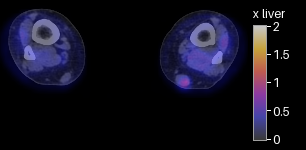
FDG PET/CT, axial view; PET fused with CT.
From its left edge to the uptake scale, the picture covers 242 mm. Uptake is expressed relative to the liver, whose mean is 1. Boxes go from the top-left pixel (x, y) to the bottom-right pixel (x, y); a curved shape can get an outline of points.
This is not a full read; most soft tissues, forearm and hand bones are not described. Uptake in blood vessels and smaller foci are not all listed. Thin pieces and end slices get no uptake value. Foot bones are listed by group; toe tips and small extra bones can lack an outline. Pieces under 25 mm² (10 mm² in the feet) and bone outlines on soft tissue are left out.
The slice passes through the lower legs.
Left fibula at (212, 51) to (222, 63). Right fibula: (24, 46) to (34, 59). Left tibia (190, 23) to (215, 47): mean uptake 0.1 times the liver's. Right tibia, (32, 19) to (59, 45), mean uptake 0.1 times the liver's.